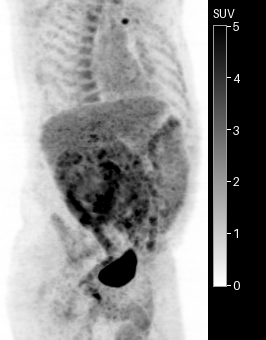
MIP of an FDG PET scan, seen from 45° right of the front (right anterior oblique), shoulders to thighs, in inverted gray scale.
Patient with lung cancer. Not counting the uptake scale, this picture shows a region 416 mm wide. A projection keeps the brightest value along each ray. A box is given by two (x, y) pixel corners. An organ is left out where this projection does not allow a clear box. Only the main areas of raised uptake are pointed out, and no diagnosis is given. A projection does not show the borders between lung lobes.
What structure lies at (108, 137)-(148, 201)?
Left kidney, peak above SUV 5, the top of the scale.
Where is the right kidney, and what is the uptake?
At (51, 143)-(91, 204); peak above SUV 5, the top of the scale.
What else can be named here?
Liver: (39, 98)-(172, 190); projected value about SUV 2.7
Urinary bladder: (95, 248)-(139, 288); peak above SUV 5, the top of the scale
Focal uptake in the left lung field, in or next to the left upper lobe, at (120, 17)-(129, 24): peak above SUV 5, the top of the scale.
Further increased uptake at (124, 188)-(149, 208), (102, 239)-(111, 249), (148, 216)-(157, 225) and (91, 293)-(102, 301) (brightest of these: peak above SUV 5, the top of the scale) lies outside the named organs, though on this projection it may overlap them. There is also increased uptake at (83, 159)-(136, 222) and (96, 149)-(107, 160) on this projection (brightest of these: peak above SUV 5, the top of the scale).